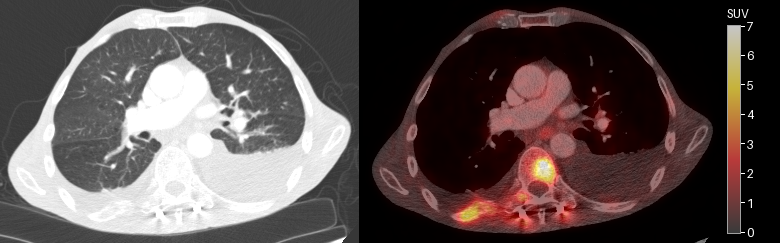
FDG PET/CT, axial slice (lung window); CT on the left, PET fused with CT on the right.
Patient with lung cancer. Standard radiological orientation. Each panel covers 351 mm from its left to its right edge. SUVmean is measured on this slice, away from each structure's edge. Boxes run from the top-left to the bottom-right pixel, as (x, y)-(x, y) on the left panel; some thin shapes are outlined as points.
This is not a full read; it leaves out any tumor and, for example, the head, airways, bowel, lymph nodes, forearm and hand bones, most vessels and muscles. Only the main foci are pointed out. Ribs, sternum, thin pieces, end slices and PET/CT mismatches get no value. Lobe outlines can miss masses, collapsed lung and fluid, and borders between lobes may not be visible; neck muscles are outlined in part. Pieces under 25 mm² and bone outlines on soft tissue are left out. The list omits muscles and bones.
Chest.
Anatomy and uptake:
- Left lower lobe: (250, 112)-(304, 153) and (216, 132)-(235, 154); SUVmean 0.4
- Right lower lobe: (51, 132)-(154, 193); SUVmean 0.3
- Right middle lobe: (63, 115)-(112, 140)
- Left upper lobe: (170, 23)-(302, 114); SUVmean 0.2
- Right upper lobe: (51, 29)-(179, 143); SUVmean 0.3
- Aorta: (150, 64)-(182, 97) and (187, 132)-(212, 157); SUVmean 1.1
- Pulmonary artery: (128, 69)-(207, 131) and (236, 118)-(244, 128); SUVmean 1.1
A focus of increased uptake lies in the spine, at (171, 159)-(193, 181); peak above SUV 7, the top of the scale. Focal uptake at the edge of a right rib, at (95, 199)-(124, 223): peak SUV 5.5 in this picture. There is a focus of increased uptake in the chest, right of the midline, next to the right deep back muscles and a right rib (peak SUV 3.4 in this picture), at (122, 205)-(138, 214). A focus of increased uptake lies in the chest, right of the midline, next to the right deep back muscles and the spine, at (143, 215)-(166, 226); peak SUV 3.0 in this picture. A focus of increased uptake lies in the chest, left of the midline, next to the left deep back muscles and the spine, at (198, 207)-(205, 219); peak SUV 2.9 in this picture.